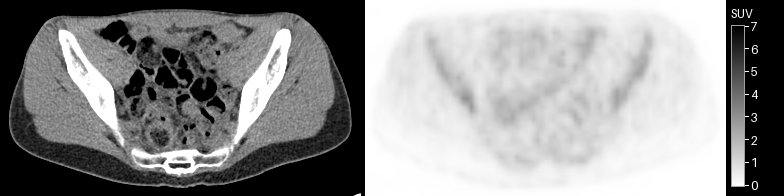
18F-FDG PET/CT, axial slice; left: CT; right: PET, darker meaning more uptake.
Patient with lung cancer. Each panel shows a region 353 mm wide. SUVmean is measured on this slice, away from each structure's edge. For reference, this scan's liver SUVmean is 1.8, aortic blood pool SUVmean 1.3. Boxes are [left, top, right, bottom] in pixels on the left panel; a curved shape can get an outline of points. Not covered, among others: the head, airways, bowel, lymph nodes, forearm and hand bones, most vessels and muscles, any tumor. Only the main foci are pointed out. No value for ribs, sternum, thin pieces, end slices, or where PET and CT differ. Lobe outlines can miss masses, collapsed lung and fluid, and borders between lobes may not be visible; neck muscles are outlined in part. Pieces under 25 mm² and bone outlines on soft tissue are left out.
Pelvis.
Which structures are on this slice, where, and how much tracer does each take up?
Structures:
Left iliac artery: [221, 52, 228, 64]
Right iliac artery: [125, 57, 131, 65]
Left iliac vein: [220, 65, 227, 77]
Left gluteus maximus: outline 312,114 321,115 321,125 313,133 268,142 244,156 237,156 240,149 263,129; SUVmean 0.4
Right gluteus maximus: outline 37,114 97,132 124,149 137,167 90,145 49,138 35,127 34,115; SUVmean 0.4
Left gluteus medius: [268, 32, 328, 121]; SUVmean 0.6
Right gluteus medius: outline 37,42 43,45 48,71 57,87 93,117 96,125 70,116 32,110 26,99 26,69 29,51; SUVmean 0.6
Left gluteus minimus: [274, 32, 304, 97]; SUVmean 0.6
Right gluteus minimus: outline 48,34 56,37 65,70 79,86 87,105 64,90 52,71 46,48; SUVmean 0.7
Left iliopsoas: [226, 17, 282, 79]; SUVmean 0.8
Right iliopsoas: [66, 20, 125, 82]; SUVmean 0.8
Left ilium: outline 282,29 290,32 284,74 261,113 235,142 241,92 268,54 275,35; SUVmean 1.8
Right ilium: outline 60,31 73,35 82,53 111,86 116,130 98,116 69,73 58,37; SUVmean 1.8
Sacrum: [132, 146, 228, 174]; SUVmean 1.1